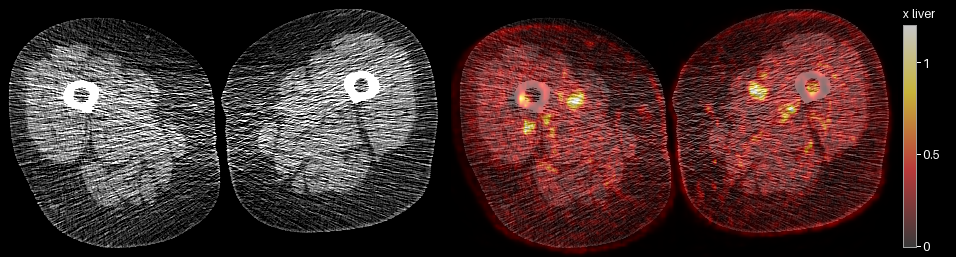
FDG PET/CT, axial view; left: CT; right: fused PET/CT.
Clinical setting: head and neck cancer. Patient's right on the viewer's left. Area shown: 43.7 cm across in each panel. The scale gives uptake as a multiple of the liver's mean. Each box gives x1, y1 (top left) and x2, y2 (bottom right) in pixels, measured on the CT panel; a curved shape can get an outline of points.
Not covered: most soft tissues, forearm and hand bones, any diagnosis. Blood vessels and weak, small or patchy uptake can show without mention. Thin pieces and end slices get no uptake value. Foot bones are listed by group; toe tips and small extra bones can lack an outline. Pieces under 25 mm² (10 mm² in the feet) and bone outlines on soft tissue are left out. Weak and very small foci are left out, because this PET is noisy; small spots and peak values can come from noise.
Thigh level.
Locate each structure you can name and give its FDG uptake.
The left femur is at x1=343 y1=70 x2=379 y2=102, mean uptake 0.3 times the liver's. Right femur x1=62 y1=80 x2=99 y2=112: mean uptake 0.2 times the liver's.